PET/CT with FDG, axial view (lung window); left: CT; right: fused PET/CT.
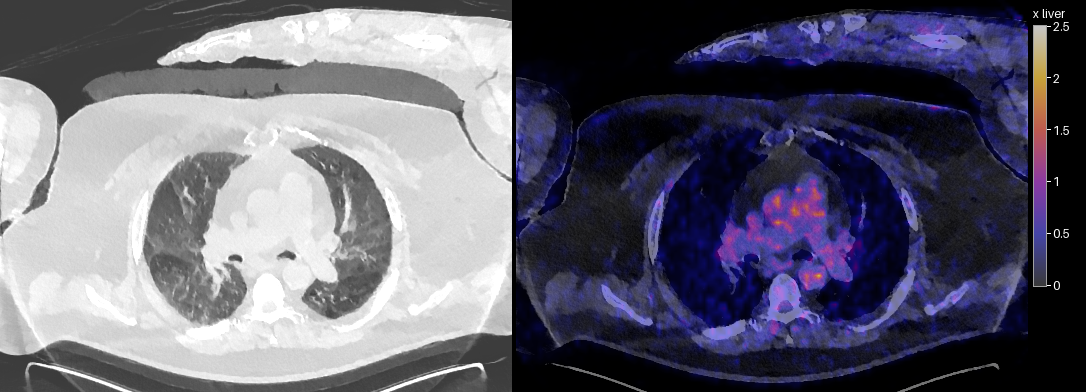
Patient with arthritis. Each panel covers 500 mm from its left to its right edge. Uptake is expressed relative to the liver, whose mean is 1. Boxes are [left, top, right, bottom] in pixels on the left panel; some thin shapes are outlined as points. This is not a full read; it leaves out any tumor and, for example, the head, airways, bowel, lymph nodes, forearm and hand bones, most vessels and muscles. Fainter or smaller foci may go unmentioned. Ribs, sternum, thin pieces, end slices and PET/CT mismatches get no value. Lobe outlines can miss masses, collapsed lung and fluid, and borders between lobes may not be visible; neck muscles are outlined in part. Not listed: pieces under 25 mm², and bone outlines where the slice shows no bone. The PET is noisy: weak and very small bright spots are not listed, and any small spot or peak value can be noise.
Thoracic level.
Left lower lobe, [302, 270, 386, 319], mean uptake 0.2 times the liver's. Right lower lobe, [146, 250, 246, 325], mean uptake 0.3 times the liver's. Right middle lobe [144, 201, 212, 259]: mean uptake 0.3 times the liver's. Left upper lobe [292, 143, 392, 277]: mean uptake 0.2 times the liver's. Right upper lobe, [149, 151, 249, 210] and [143, 240, 158, 257], mean uptake 0.1 times the liver's. Aorta [247, 189, 278, 220] and [282, 263, 311, 289]: mean uptake 0.9 times the liver's. The pulmonary artery is at outline 289,172 302,176 308,187 310,232 327,259 328,271 322,275 312,271 288,234 263,249 229,251 215,257 211,251 215,239 248,232 273,221 280,214 283,206 280,181, mean uptake 0.8 times the liver's. Left deep back muscles [275, 321, 313, 341]: mean uptake 0.4 times the liver's. Right deep back muscles, [229, 322, 267, 344], mean uptake 0.6 times the liver's. The right humerus is at [0, 143, 2, 163]. Left scapula: outline 448,284 450,284 450,291 441,302 425,308 418,314 410,311 411,306 423,304 437,290 443,289. The right scapula is at outline 86,284 111,303 121,315 131,318 134,323 123,322 105,308 96,306 87,296. Vertebra outline 262,275 272,275 280,283 283,305 278,306 269,299 258,311 269,315 279,309 292,310 303,318 303,322 298,323 284,315 271,323 256,319 243,329 236,326 242,316 255,311 253,287: mean uptake 0.6 times the liver's. The right ribs are at [132, 190, 148, 261] and [188, 318, 236, 338]. The left ribs are at [385, 187, 400, 229] and outline 394,270 397,270 396,283 379,311 356,328 347,331 340,329 356,324 372,311 381,289.